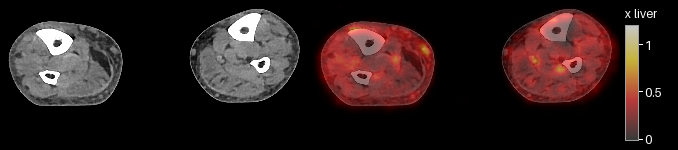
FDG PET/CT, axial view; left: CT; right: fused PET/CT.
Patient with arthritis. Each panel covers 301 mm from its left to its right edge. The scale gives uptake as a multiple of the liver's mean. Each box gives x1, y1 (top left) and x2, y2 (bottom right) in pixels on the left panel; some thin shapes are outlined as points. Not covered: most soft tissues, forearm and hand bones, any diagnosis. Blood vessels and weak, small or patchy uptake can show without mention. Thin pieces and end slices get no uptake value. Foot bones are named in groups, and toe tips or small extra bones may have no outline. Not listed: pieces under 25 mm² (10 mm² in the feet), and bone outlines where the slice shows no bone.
The slice passes through the lower legs.
| Structure | Location | Uptake |
|---|---|---|
| left fibula | x1=252 y1=56 x2=269 y2=72 | - |
| right fibula | x1=40 y1=70 x2=59 y2=84 | - |
| left tibia | x1=229 y1=13 x2=260 y2=41 | about 0.2 x liver |
| right tibia | x1=37 y1=28 x2=71 y2=55 | about 0.2 x liver |